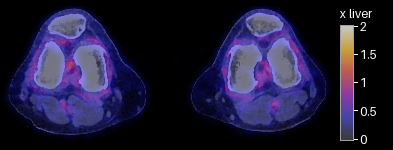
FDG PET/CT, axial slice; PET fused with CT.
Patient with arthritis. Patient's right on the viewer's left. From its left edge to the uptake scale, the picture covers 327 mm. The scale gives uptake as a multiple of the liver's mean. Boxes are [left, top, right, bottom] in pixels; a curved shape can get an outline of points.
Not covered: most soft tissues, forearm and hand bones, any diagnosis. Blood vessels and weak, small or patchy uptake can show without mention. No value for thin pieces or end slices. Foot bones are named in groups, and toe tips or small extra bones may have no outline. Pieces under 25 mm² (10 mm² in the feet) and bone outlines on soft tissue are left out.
Level of the knees.
[{"structure": "left femur", "location": "[228, 36, 301, 93]", "uptake": "mean uptake 0.1 times the liver's"}, {"structure": "right femur", "location": "[73, 42, 107, 92] and [34, 39, 66, 89]", "uptake": "mean uptake 0.1 times the liver's"}, {"structure": "left patella", "location": "[246, 13, 282, 35]", "uptake": "mean uptake 0.1 times the liver's"}, {"structure": "right patella", "location": "[48, 13, 84, 36]", "uptake": "mean uptake 0.1 times the liver's"}]
There is a focus of increased uptake in the right knee region, next to the right femur (peak uptake 1.1 times the liver's mean), at [66, 60, 73, 69]. Blood vessels and other physiologic uptake can look like this, as can disease.